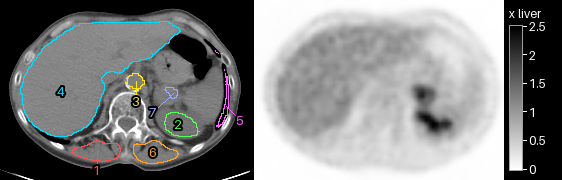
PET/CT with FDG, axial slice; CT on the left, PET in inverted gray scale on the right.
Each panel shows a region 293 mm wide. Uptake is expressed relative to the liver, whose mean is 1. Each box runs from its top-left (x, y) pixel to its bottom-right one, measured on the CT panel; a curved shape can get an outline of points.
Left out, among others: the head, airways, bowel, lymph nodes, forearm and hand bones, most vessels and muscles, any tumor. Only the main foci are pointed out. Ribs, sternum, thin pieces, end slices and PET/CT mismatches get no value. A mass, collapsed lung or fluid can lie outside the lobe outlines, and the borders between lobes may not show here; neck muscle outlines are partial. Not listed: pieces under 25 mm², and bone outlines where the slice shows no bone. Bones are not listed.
Lower chest and upper abdomen.
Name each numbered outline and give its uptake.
1: right deep back muscles, mean uptake 0.4 times the liver's
2: left kidney, mean uptake 1.9 times the liver's
3: aorta, mean uptake 0.8 times the liver's
4: liver, mean uptake on this slice 1.0 times the whole liver's mean
5: left lower lobe
6: left deep back muscles, mean uptake 0.3 times the liver's
7: pancreas
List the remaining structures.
Left adrenal gland: (153, 85) to (158, 100)
Spleen: (183, 67) to (223, 122) and (157, 90) to (173, 112); mean uptake 0.7 times the liver's away from the focus
Stomach: (153, 52) to (191, 84); mean uptake 0.7 times the liver's; within 1 cm of its outline or inside it: peak uptake 2.1 times the liver's mean
Inferior vena cava: (102, 72) to (118, 83)
Increased uptake in or close to the left kidney lies at (166, 114) to (194, 129); peak above 2.5 times the liver's mean, the top of the scale.
Focal uptake at the edge of the spleen, at (165, 93) to (169, 97): peak uptake 2.2 times the liver's mean.